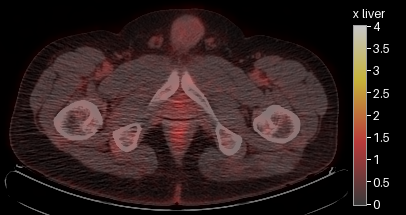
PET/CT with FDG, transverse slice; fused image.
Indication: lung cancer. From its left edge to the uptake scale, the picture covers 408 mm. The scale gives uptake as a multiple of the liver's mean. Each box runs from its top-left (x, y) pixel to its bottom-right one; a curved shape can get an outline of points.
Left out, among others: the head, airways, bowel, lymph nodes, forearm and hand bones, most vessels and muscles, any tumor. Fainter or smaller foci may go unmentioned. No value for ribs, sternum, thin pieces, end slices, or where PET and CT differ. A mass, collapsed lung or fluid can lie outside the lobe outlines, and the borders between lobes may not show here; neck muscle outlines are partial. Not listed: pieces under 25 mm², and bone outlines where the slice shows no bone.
The slice passes through the pelvis.
Left gluteus maximus, (200, 152) to (295, 180), mean uptake 0.3 times the liver's. Right gluteus maximus (68, 146) to (155, 176): mean uptake 0.3 times the liver's. Left iliopsoas at (264, 93) to (270, 101). Right iliopsoas at (87, 84) to (96, 98). Left ischium and pubic bone outline (186, 71) (218, 122) (241, 138) (234, 153) (228, 155) (222, 152) (214, 123) (182, 88) (181, 79): mean uptake 0.4 times the liver's. Right ischium (113, 123) to (140, 151): mean uptake 0.4 times the liver's. Right pubic bone, (150, 72) to (178, 105), mean uptake 0.5 times the liver's. The left femur is at (254, 105) to (300, 143), mean uptake 0.4 times the liver's. Right femur (53, 100) to (101, 140): mean uptake 0.4 times the liver's.